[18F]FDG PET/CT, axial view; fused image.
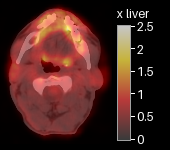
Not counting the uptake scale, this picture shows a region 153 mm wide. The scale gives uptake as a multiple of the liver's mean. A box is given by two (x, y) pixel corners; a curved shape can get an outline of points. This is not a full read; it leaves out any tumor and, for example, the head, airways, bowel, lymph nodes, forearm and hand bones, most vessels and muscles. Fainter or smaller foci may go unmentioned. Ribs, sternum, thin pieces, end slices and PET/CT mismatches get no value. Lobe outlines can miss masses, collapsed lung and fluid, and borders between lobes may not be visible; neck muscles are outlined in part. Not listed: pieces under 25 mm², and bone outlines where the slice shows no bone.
Level of the upper cervical spine.
Structures:
- Cervical vertebra: (33, 76)-(70, 93)
Focal uptake at the level of the upper neck, over 4 cm in front of the spine, at (58, 24)-(70, 33): up to 2.1 x liver. A focus of increased uptake lies at the level of the upper neck, over 4 cm in front of the spine, left of the midline, at (77, 38)-(81, 43); up to 1.6 x liver. A focus of increased uptake lies at the level of the upper neck, left of the midline, in front of the spine, at (63, 59)-(69, 65); up to 1.6 x liver. There is a focus of increased uptake at the level of the upper neck, over 4 cm in front of the spine (up to 1.5 x liver), at (39, 28)-(50, 36).